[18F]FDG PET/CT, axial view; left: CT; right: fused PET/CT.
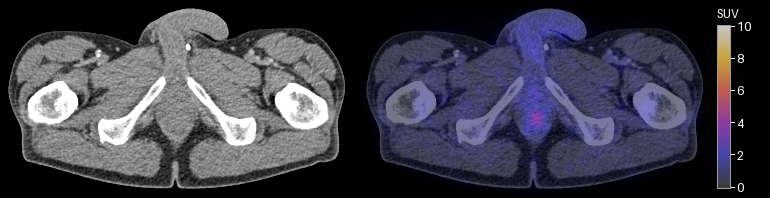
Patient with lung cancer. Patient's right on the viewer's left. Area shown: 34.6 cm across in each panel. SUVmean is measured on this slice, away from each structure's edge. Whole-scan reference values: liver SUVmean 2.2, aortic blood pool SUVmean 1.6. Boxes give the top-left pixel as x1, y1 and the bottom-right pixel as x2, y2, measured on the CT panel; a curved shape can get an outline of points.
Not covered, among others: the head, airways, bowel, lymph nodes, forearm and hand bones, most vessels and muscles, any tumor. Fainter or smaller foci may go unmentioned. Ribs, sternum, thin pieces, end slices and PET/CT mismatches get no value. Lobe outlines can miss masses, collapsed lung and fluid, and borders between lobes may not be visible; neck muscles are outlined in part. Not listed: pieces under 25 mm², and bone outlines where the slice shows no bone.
Pelvis.
[{"structure": "left gluteus maximus", "location": "x1=193 y1=134 x2=324 y2=176", "uptake": "SUVmean 0.6"}, {"structure": "right gluteus maximus", "location": "x1=33 y1=129 x2=158 y2=173", "uptake": "SUVmean 0.6"}, {"structure": "left iliopsoas", "location": "x1=267 y1=67 x2=289 y2=86", "uptake": "SUVmean 0.8"}, {"structure": "right iliopsoas", "location": "x1=66 y1=69 x2=85 y2=86", "uptake": "SUVmean 0.9"}, {"structure": "left inferior pubic (ischiopubic) ramus and ischium", "location": "outline 186,77 191,77 205,91 221,113 234,119 254,119 256,135 253,141 243,145 227,142 223,129 198,101 187,85", "uptake": "SUVmean 0.9"}, {"structure": "right inferior pubic (ischiopubic) ramus and ischium", "location": "outline 161,77 162,87 139,114 128,131 127,139 122,144 103,141 98,133 100,120 122,119 130,114", "uptake": "SUVmean 0.9"}, {"structure": "left femur", "location": "x1=275 y1=83 x2=328 y2=129", "uptake": "SUVmean 0.8"}, {"structure": "right femur", "location": "x1=27 y1=81 x2=77 y2=124", "uptake": "SUVmean 0.7"}]